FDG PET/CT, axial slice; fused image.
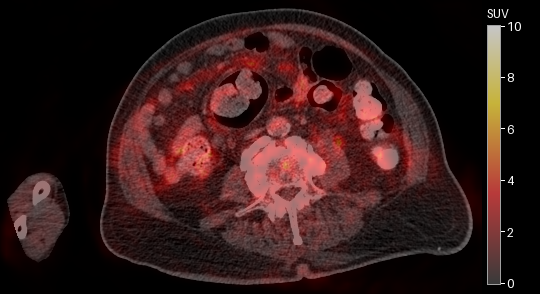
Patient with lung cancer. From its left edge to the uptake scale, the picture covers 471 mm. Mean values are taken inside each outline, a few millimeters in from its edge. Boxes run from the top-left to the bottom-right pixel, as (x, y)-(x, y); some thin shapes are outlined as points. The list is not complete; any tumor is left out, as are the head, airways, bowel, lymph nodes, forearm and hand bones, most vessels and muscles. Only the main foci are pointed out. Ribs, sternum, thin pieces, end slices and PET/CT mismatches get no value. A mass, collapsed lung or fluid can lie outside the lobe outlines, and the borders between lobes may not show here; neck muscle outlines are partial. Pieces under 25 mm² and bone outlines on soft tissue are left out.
Abdomen.
| Structure | Location | Uptake |
|---|---|---|
| aorta | (266, 117)-(290, 135) | mean SUV 2.9 |
| IVC | (249, 129)-(259, 136) | - |
| left paraspinal muscles | (301, 200)-(360, 252) | mean SUV 1.0 |
| right paraspinal muscles | (224, 217)-(290, 258) | mean SUV 1.0 |
| left psoas muscle | (317, 139)-(347, 185) | mean SUV 2.0 |
| right psoas muscle | (221, 166)-(247, 201) | mean SUV 1.5 |
| vertebrae (parts of two levels) | (235, 137)-(325, 244) and (277, 205)-(283, 216) | mean SUV 2.6 |
There is increased uptake outside the named organs at (177, 147)-(183, 153) and (336, 138)-(341, 145) (brightest of these: SUV up to 5.2 here).